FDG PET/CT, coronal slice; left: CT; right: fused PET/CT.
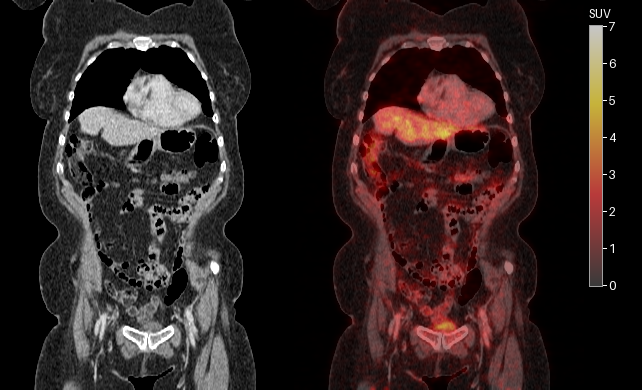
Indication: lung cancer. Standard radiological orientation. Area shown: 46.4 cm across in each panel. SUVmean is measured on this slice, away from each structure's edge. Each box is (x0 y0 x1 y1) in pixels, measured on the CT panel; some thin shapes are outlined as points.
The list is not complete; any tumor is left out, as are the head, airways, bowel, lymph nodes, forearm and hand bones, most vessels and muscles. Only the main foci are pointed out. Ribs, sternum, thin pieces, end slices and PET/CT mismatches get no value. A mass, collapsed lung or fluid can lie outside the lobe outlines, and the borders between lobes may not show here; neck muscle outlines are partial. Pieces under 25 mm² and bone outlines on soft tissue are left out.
The plane lies in the front part of the trunk.
On this slice:
Urinary bladder: (142 321 161 333); peak SUV 4.3 in this picture
Liver: (78 107 163 145); SUVmean about 3.2
Right middle lobe: (69 84 125 119); SUVmean about 0.5
Left upper lobe: outline 159,47 179,49 186,54 186,57 200,73 200,78 207,88 212,115 206,115 201,106 203,103 191,91 174,81 170,81 162,72 150,72 142,68 146,52; SUVmean about 0.4
Right upper lobe: (78 49 142 85); SUVmean about 0.4
Stomach: (128 127 195 164); SUVmean about 0.6; within 1 cm of its outline or inside it: peak SUV 5.0 in this picture
Myocardium: (168 90 200 121); SUVmean about 1.9
Right atrium: (123 86 136 111); SUVmean about 1.9
Left ventricle: (177 96 196 115); SUVmean about 1.6
Right ventricle: (136 77 182 125); SUVmean about 1.7
Left external iliac or femoral artery: (185 307 195 331)
Right external iliac or femoral artery: (95 313 106 335)
Right femoral artery: (100 330 101 336)
Left femoral vein: (183 319 188 331)
Right femoral vein: (101 326 104 333)
Left iliopsoas: (197 287 210 331)
Right iliopsoas: (85 302 92 325)
Left pubic bone: (148 324 172 350); SUVmean about 1.9
Left ilium: (210 261 218 273)
Right pubic bone: (123 326 146 350); SUVmean about 1.8
Sternum: (134 37 150 50)
Right ribs: (107 43 111 48) and (87 58 94 65) and (76 73 80 81) and (69 92 73 100) and (65 112 68 121) and (59 135 64 143) and (57 163 61 171)
Left ribs: (172 43 178 46) and (187 54 193 61) and (201 73 205 80) and (209 92 213 100) and (213 114 216 121) and (217 137 222 145) and (220 161 224 170)